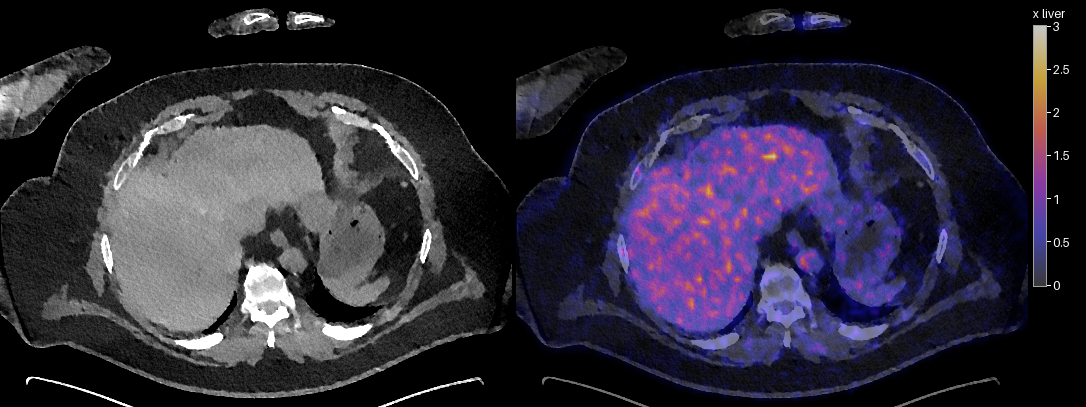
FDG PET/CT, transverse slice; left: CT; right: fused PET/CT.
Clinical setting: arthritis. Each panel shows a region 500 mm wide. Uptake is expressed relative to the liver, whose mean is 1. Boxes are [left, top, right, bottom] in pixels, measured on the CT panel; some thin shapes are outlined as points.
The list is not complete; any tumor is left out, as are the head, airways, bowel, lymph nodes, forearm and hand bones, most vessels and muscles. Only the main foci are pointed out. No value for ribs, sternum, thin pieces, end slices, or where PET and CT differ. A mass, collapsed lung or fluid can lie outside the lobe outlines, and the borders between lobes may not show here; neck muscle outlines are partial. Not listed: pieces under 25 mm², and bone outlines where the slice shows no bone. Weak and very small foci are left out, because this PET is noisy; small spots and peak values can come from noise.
Level of the lung bases and upper abdomen.
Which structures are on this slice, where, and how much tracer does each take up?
[{"structure": "liver", "location": "[110, 122, 337, 331]", "uptake": "here 1.0 times the whole liver's mean"}, {"structure": "left lower lobe", "location": "outline 316,277 323,290 336,302 356,309 374,308 375,312 350,321 325,318 307,302", "uptake": "mean uptake 0.3 times the liver's"}, {"structure": "right lower lobe", "location": "[210, 300, 234, 330]"}, {"structure": "spleen", "location": "[328, 277, 390, 305]", "uptake": "mean uptake 0.6 times the liver's"}, {"structure": "stomach", "location": "[318, 196, 384, 287]", "uptake": "mean uptake 0.4 times the liver's"}, {"structure": "aorta", "location": "[279, 248, 306, 273]", "uptake": "mean uptake 1.0 times the liver's"}, {"structure": "inferior vena cava", "location": "[242, 217, 263, 236]", "uptake": "mean uptake 0.6 times the liver's"}, {"structure": "left deep back muscles", "location": "[277, 321, 328, 356]", "uptake": "mean uptake 0.4 times the liver's"}, {"structure": "right deep back muscles", "location": "[215, 325, 265, 360]", "uptake": "mean uptake 0.3 times the liver's"}, {"structure": "vertebrae (parts of three levels)", "location": "[245, 265, 283, 290] and [278, 305, 284, 312] and [252, 306, 263, 313] and [252, 311, 286, 327] and [269, 332, 274, 345]"}, {"structure": "right ribs", "location": "[114, 157, 137, 188] and [101, 235, 111, 273] and [243, 301, 248, 310] and [177, 332, 224, 348]"}, {"structure": "left ribs", "location": "outline 398,144 413,160 417,171 417,179 412,176 405,164 391,150 and [420, 229, 430, 262] and [287, 295, 293, 307] and [323, 325, 370, 339]"}]